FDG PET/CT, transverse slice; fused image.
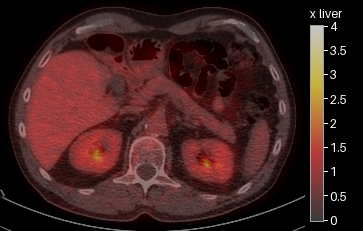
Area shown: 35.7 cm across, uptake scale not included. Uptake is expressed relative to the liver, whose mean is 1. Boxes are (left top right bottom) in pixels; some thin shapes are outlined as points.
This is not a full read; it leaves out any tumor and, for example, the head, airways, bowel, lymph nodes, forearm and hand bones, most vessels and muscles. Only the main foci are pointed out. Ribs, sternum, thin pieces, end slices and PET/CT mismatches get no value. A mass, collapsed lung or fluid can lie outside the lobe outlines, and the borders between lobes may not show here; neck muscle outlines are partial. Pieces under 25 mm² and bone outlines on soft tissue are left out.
Abdomen.
Anatomy and uptake:
- Left adrenal: (177 118 194 127)
- Left kidney: (181 138 233 181); about 1.1 x liver
- Right kidney: (69 130 121 172); about 1.2 x liver
- Liver: (26 50 119 169); here 1.1 times the whole liver's mean
- Pancreas: outline 158,73 182,89 195,104 214,115 217,121 228,122 233,127 234,140 230,141 216,134 200,121 190,121 183,106 172,100 168,93 152,94 143,89 145,83; about 0.7 x liver
- Spleen: (243 119 269 177); about 0.6 x liver
- Stomach with its contents: (128 39 164 77); about 0.6 x liver
- Aorta: (145 114 166 134); about 0.8 x liver
- IVC: (121 105 142 112)
- Portal or splenic vein: (133 90 151 103) and (174 101 184 112)
- Left paraspinal muscles: (149 188 205 213); about 0.3 x liver
- Right paraspinal muscles: (78 186 140 210); about 0.4 x liver
- Vertebra: (114 137 179 192); about 0.7 x liver
- Right ribs: (39 51 50 66) and (24 88 29 101) and (19 123 24 137) and (40 169 50 180) and (78 189 93 194)
- Left ribs: (270 65 278 80) and (280 100 285 113) and (273 139 280 154) and (238 182 251 193) and (202 195 216 199)
Increased uptake in or close to the left kidney lies at (205 160 209 165); up to 2.3 x liver. Increased uptake in or close to the right kidney lies at (94 149 100 159); up to 2.4 x liver.